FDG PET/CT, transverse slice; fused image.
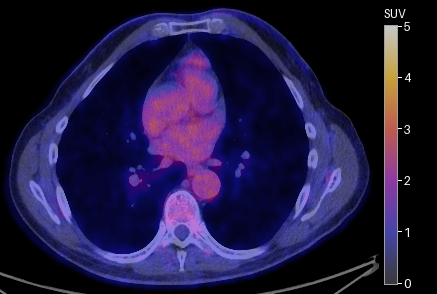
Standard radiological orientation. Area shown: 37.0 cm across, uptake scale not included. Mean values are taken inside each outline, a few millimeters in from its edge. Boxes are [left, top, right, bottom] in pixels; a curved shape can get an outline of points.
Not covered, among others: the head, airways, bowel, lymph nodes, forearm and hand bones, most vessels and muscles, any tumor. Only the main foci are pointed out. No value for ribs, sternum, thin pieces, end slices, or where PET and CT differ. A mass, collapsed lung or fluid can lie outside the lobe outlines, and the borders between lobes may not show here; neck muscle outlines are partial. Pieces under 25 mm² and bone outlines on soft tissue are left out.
The slice passes through the chest.
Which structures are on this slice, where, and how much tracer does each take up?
Left lower lobe [203, 121, 307, 248]: SUVmean about 0.5. Right lower lobe, [60, 154, 185, 253], SUVmean about 0.6. Right middle lobe, [57, 68, 148, 176], SUVmean about 0.5. Left upper lobe [191, 34, 302, 153]: SUVmean about 0.4. Right upper lobe, [114, 35, 185, 85], SUVmean about 0.3. The left atrium is at [163, 126, 211, 158], SUVmean about 2.2. Right atrium: [140, 100, 153, 128]. Aorta, [149, 85, 187, 120] and [192, 169, 221, 199], SUVmean about 2.1. Junction of the right ventricular outflow tract and the main pulmonary artery [183, 67, 217, 110]: SUVmean about 2.1. The left deep back muscles are at [186, 249, 224, 270], SUVmean about 0.8. Right deep back muscles [148, 249, 176, 270]: SUVmean about 1.0. The left scapula is at outline 336,169 340,171 338,184 323,196 311,216 302,219 303,216 316,207 332,173. Right scapula: [30, 181, 59, 222]. The sternum is at [169, 19, 211, 34]. The vertebrae (parts of two levels) are at [161, 192, 209, 250] and [177, 251, 185, 266], SUVmean about 1.8. Right ribs: [82, 68, 108, 99] and [56, 118, 66, 133] and [49, 145, 56, 165] and [57, 188, 70, 223] and outline 162,222 165,231 154,249 145,257 124,262 108,257 141,250 152,241. Left ribs: [285, 79, 303, 109] and [306, 124, 314, 138] and [307, 151, 316, 168] and [294, 187, 308, 218] and outline 202,223 212,238 227,249 259,251 247,257 223,256 201,235 199,229.